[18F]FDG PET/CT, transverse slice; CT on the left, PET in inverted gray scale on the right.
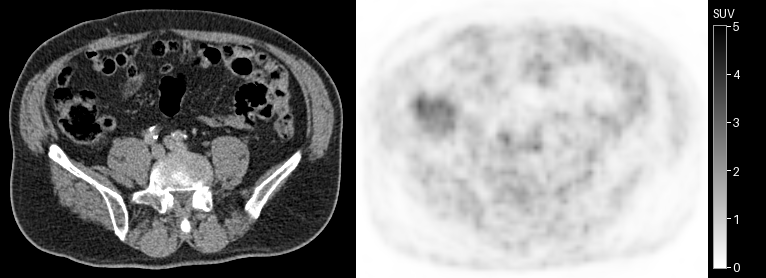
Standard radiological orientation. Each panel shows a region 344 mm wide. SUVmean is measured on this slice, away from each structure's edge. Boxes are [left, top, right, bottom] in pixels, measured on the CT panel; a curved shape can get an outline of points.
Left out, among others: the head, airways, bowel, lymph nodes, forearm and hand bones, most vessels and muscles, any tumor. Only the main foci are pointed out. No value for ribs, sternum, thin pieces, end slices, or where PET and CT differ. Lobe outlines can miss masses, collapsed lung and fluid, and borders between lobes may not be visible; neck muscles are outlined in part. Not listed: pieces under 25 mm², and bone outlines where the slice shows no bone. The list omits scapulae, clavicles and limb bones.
Lower abdomen, at the iliac crests.
On this slice:
Left iliac artery: [172, 130, 187, 140]
Right iliac artery: [144, 127, 157, 144]
Left iliac vein: [164, 136, 187, 150]
Right iliac vein: [151, 144, 163, 158]
Left deep back muscles: [194, 213, 245, 249]; SUVmean 0.8
Right deep back muscles: [131, 215, 179, 254]; SUVmean 0.8
Right gluteus medius: [49, 164, 108, 227]; SUVmean 0.8
Left psoas: [211, 138, 245, 181]; SUVmean 1.1
Right psoas: [108, 139, 150, 181]; SUVmean 1.0
Right iliacus: [77, 164, 111, 186]
Left hip bone: outline 298,150 300,158 296,166 280,179 260,207 257,217 252,218 244,207 255,188; SUVmean 0.9
Right hip bone: outline 52,144 56,144 78,170 122,198 128,227 123,240 115,234 103,196 49,155; SUVmean 1.1
Vertebrae (parts of two levels): [132, 165, 211, 212] and [194, 201, 202, 207] and [181, 221, 190, 231]; SUVmean 1.4